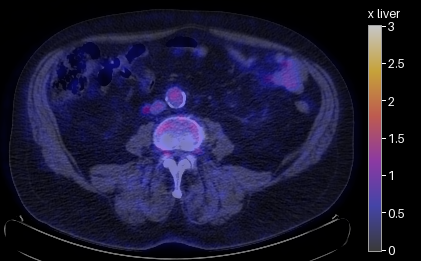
18F-FDG PET/CT, axial view; fused image.
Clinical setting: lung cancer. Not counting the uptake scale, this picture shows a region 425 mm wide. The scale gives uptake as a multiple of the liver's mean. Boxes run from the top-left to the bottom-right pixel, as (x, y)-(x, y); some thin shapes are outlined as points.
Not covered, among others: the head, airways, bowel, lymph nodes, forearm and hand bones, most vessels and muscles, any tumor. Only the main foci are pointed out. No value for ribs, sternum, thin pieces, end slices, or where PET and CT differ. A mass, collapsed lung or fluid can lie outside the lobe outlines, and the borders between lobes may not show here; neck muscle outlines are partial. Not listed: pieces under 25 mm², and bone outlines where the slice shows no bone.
Abdominal level.
Anatomy and uptake:
Aorta: (166, 87)-(184, 107); about 0.9 x liver
IVC: (149, 100)-(165, 113)
Left paraspinal muscles: (184, 171)-(242, 221); about 0.3 x liver
Right paraspinal muscles: (116, 170)-(170, 221); about 0.3 x liver
Left psoas muscle: (208, 123)-(230, 158); about 0.3 x liver
Right psoas muscle: (129, 125)-(151, 154); about 0.3 x liver
Vertebrae (parts of two levels): (153, 117)-(204, 150) and (188, 156)-(195, 168) and (164, 159)-(189, 197); about 0.8 x liver